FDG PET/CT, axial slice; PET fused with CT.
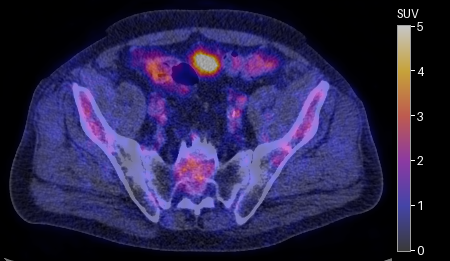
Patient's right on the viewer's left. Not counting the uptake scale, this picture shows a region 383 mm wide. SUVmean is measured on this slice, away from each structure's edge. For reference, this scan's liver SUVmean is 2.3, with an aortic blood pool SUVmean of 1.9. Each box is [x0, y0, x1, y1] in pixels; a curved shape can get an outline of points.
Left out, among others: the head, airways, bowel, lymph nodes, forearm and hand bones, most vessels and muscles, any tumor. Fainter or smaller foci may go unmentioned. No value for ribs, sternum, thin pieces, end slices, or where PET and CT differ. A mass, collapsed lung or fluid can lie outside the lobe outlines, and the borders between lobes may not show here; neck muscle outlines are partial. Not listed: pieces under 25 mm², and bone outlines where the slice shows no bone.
Pelvis.
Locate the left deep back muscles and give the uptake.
At [202, 209, 230, 230]; SUVmean about 0.7.
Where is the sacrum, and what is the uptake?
At [142, 137, 250, 208] and [177, 197, 213, 214]; SUVmean about 1.1.
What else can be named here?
Left iliac vein: [233, 111, 242, 123]
Right gluteus medius: [36, 100, 115, 190]; SUVmean about 0.6
Left gluteus medius: [273, 108, 358, 194]; SUVmean about 0.7
Right ilium: outline 74,83 90,92 112,128 138,144 145,182 155,205 152,208 154,211 158,209 158,219 151,220 140,210 108,155 83,130 72,91; SUVmean about 1.0
Left gluteus maximus: [254, 191, 353, 230]; SUVmean about 0.4
Left iliopsoas: [246, 74, 316, 140]; SUVmean about 0.8
Right gluteus minimus: outline 62,92 70,95 79,125 101,149 107,162 89,156 69,136 59,107; SUVmean about 0.8
Right iliac artery: [148, 103, 158, 112]
Right deep back muscles: [163, 209, 190, 230]; SUVmean about 0.6
Left iliac artery: [236, 97, 245, 107]
Right iliopsoas: [79, 71, 144, 134]; SUVmean about 0.8
Right gluteus maximus: [31, 181, 142, 233]; SUVmean about 0.6
Right iliac vein: [155, 107, 161, 114]
Left gluteus minimus: outline 328,94 335,94 344,104 344,110 316,147 296,156 297,149 316,133 320,109; SUVmean about 0.8
Left ilium: outline 320,81 329,84 329,88 318,112 315,133 290,155 258,207 239,224 234,209 248,180 249,164 253,160 251,152 259,144 281,137 291,127 306,97; SUVmean about 1.1
There is increased uptake at [194, 53, 217, 71] (peak over SUV 5, where the scale ends).